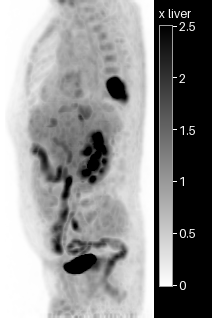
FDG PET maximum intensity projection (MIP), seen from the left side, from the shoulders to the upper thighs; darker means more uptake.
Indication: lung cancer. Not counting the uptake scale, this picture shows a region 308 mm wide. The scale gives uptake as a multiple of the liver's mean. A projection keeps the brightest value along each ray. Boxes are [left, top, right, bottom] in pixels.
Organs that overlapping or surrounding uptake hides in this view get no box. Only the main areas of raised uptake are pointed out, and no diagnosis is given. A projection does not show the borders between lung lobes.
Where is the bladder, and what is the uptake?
At [61, 252, 99, 275]; peak above the display maximum of 2.5 x liver.
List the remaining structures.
Kidney region: [73, 127, 114, 188]; peak above the display maximum of 2.5 x liver
An area of increased uptake lies at the level of the chest, covering [105, 75, 128, 103]; peak above the display maximum of 2.5 x liver.
Further increased uptake at [53, 239, 61, 253], [60, 209, 67, 220] and [111, 252, 123, 260] (brightest of these: peak above the display maximum of 2.5 x liver) lies outside the named organs, though on this projection it may overlap them. There is also increased uptake at [61, 175, 72, 200], [37, 150, 47, 168] and [54, 167, 62, 180] on this projection (brightest of these: peak above the display maximum of 2.5 x liver).